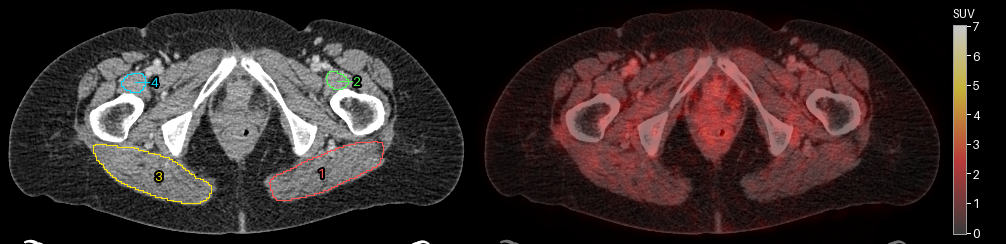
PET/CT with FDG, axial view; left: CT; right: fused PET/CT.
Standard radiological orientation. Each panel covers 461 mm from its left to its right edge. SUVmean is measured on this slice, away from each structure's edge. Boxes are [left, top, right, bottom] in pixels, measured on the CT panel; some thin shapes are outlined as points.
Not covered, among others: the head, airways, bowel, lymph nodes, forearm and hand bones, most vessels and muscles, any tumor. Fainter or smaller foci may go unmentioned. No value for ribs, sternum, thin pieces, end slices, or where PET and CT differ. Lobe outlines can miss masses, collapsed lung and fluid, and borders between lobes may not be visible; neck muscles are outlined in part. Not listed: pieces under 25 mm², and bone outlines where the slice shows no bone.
The slice passes through the pelvis.
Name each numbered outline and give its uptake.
1: left gluteus maximus, SUVmean 0.8
2: left iliopsoas, SUVmean 1.2
3: right gluteus maximus, SUVmean 1.1
4: right iliopsoas, SUVmean 1.2
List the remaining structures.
Left ischium and pubic bone: outline 243,56 251,57 271,77 283,103 293,114 316,128 312,143 305,152 300,155 295,152 292,128 283,108 241,64; SUVmean 1.1
Right ischium: [163, 111, 191, 155]; SUVmean 1.2
Right pubic bone: outline 230,56 234,56 234,66 197,106 193,106 209,77 220,66 224,57; SUVmean 1.5
Left femur: [330, 89, 384, 135]; SUVmean 0.7
Right femur: [89, 93, 143, 141]; SUVmean 0.8